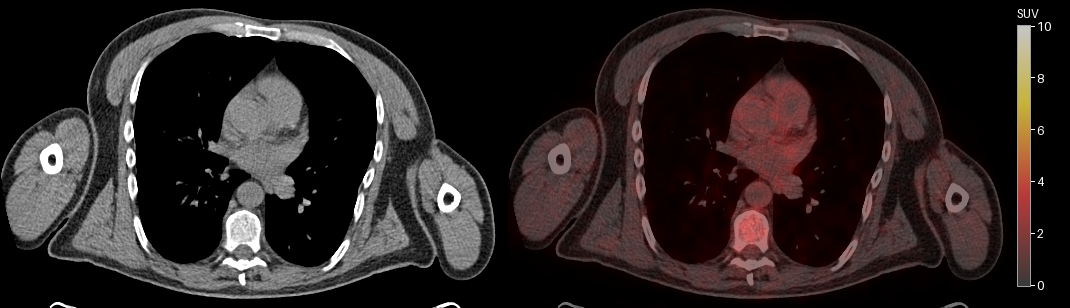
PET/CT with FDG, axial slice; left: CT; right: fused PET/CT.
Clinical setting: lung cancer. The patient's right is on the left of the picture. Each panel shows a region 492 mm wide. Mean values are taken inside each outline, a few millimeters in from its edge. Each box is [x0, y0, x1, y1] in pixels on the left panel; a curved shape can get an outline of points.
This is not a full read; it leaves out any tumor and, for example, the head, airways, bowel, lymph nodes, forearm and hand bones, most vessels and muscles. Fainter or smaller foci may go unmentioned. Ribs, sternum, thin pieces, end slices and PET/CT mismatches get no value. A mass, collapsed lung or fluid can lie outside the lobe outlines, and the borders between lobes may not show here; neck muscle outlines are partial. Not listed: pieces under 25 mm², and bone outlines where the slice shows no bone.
Chest.
Outlined structures:
Lower lobe of the left lung: [266, 170, 356, 266]; mean SUV 0.5
Lower lobe of the right lung: [138, 155, 248, 263]; mean SUV 0.5
Middle lobe of the right lung: [134, 95, 223, 178]; mean SUV 0.3
Upper lobe of the left lung: [277, 42, 376, 191]; mean SUV 0.3
Upper lobe of the right lung: [138, 33, 274, 109]; mean SUV 0.2
Left atrium: [237, 139, 293, 174]; mean SUV 1.6
Right atrium: [224, 99, 233, 120]
Aorta: [229, 96, 268, 132] and [237, 181, 263, 208]; mean SUV 1.4
Right ventricular outflow tract where it becomes the main pulmonary artery: [263, 76, 300, 123]; mean SUV 1.6
Left paraspinal muscles: [248, 269, 290, 285]; mean SUV 0.8
Right paraspinal muscles: [200, 267, 236, 281]; mean SUV 0.9
Left humerus: [437, 183, 460, 212]; mean SUV 0.6
Right humerus: [40, 143, 62, 174]; mean SUV 0.6
Sternum: [245, 25, 279, 39]
Vertebrae (parts of two levels): [226, 210, 259, 251] and [223, 258, 265, 269] and [240, 273, 243, 285]; mean SUV 2.7
Right ribs: [131, 67, 143, 103] and [124, 121, 133, 141] and [126, 150, 134, 166] and [129, 176, 137, 200] and [135, 218, 148, 251]
Left ribs: [329, 41, 350, 60] and [377, 96, 382, 123] and [374, 142, 380, 161] and [363, 170, 373, 188] and [354, 195, 364, 221] and [323, 241, 348, 271]